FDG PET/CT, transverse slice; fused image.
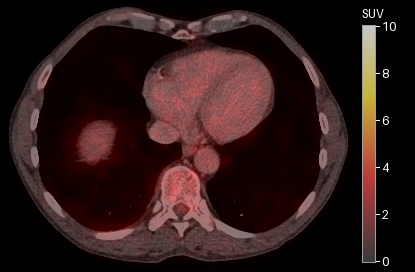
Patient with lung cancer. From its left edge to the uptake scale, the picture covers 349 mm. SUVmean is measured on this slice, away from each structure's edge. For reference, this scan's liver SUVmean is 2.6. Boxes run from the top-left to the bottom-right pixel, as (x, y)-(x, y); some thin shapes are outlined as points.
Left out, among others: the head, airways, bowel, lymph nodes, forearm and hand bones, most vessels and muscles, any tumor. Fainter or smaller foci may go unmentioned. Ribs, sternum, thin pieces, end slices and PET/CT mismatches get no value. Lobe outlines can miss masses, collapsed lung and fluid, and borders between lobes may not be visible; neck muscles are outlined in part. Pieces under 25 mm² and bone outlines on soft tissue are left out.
Lower chest and upper abdomen.
Liver at (78, 120)-(114, 162). The lower lobe of the left lung is at (207, 89)-(320, 231), mean SUV 0.5, well below the liver. Lower lobe of the right lung, (37, 77)-(180, 229), mean SUV 0.6, well below the liver. Middle lobe of the right lung, (49, 26)-(185, 88), mean SUV 0.3, well below the liver. The upper lobe of the left lung is at outline (249, 26) (259, 26) (273, 33) (302, 63) (311, 88) (295, 89) (275, 102) (277, 80) (272, 67) (248, 49) (221, 45) (212, 39) (218, 33), mean SUV 0.3, well below the liver. The heart muscle is at outline (247, 57) (262, 58) (273, 70) (276, 80) (273, 105) (267, 117) (245, 136) (228, 142) (214, 139) (201, 126) (198, 106) (215, 81) (229, 67), mean SUV 1.5, below the liver. Right atrium, (147, 80)-(188, 128), mean SUV 1.8, below the liver. Left ventricle, (211, 64)-(267, 129), mean SUV 1.9, below the liver. The right ventricle is at (164, 47)-(248, 111), mean SUV 1.7, below the liver. The aorta is at (194, 147)-(219, 172), mean SUV 1.9, below the liver. The IVC is at (147, 121)-(177, 143), mean SUV 1.6, below the liver. The left paraspinal muscles are at (186, 226)-(237, 251), mean SUV 0.8. Right paraspinal muscles (124, 226)-(176, 249): mean SUV 0.7. Sternum: (173, 30)-(192, 38). Vertebrae (parts of two levels) (149, 166)-(213, 231) and (174, 223)-(186, 234): mean SUV 2.4. Right ribs: (38, 64)-(51, 86) and (30, 109)-(39, 128) and (32, 146)-(37, 165) and (44, 190)-(62, 216) and (155, 203)-(160, 210) and (95, 230)-(130, 239). The left ribs are at (303, 57)-(317, 85) and (320, 112)-(327, 132) and (320, 149)-(325, 166) and (297, 192)-(314, 216) and (200, 200)-(209, 216) and (215, 221)-(254, 237).